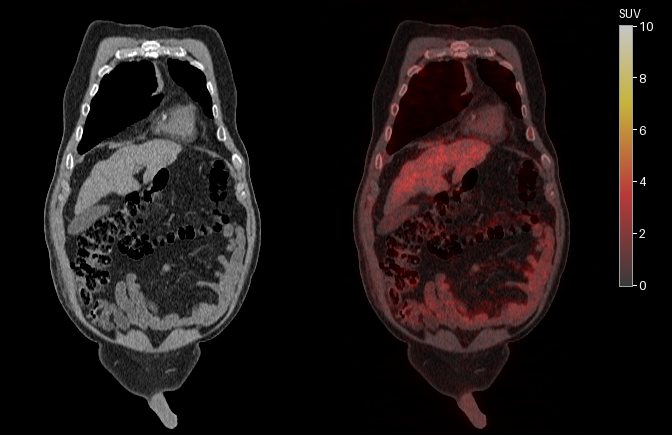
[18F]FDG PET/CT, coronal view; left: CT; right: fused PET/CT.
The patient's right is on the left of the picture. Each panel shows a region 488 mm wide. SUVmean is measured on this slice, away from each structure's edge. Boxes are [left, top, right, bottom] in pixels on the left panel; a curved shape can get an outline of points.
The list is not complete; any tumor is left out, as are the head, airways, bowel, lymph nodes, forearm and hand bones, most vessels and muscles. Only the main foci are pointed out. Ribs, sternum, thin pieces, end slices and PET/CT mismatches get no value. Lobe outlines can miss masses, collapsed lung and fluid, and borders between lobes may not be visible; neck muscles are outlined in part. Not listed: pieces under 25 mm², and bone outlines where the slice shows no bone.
The plane lies in the front part of the trunk.
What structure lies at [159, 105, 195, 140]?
Right ventricle, SUVmean 1.2.
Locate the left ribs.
At [179, 49, 186, 55] and [192, 62, 203, 68] and [207, 82, 212, 93] and [213, 105, 217, 117] and [218, 127, 224, 140] and [232, 154, 240, 162].
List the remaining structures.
Sternum: [140, 41, 160, 55]
Gallbladder: [81, 204, 109, 224]; SUVmean 1.1
Stomach: [151, 167, 170, 190]; SUVmean 0.2
Left upper lobe: [168, 58, 211, 115]; SUVmean 0.5
Liver: [74, 141, 182, 215]; SUVmean 2.4
Right ribs: [115, 51, 118, 57] and [98, 66, 109, 74] and [90, 84, 97, 95] and [82, 105, 88, 113] and [76, 127, 81, 140] and [65, 154, 71, 166]